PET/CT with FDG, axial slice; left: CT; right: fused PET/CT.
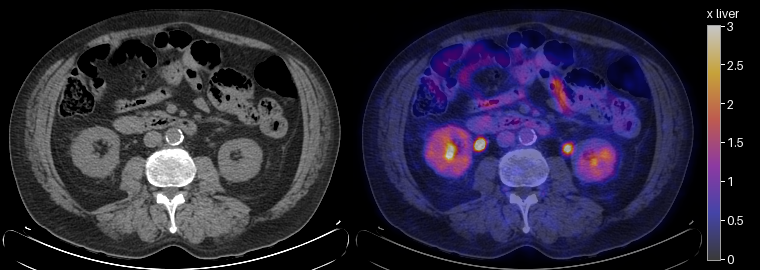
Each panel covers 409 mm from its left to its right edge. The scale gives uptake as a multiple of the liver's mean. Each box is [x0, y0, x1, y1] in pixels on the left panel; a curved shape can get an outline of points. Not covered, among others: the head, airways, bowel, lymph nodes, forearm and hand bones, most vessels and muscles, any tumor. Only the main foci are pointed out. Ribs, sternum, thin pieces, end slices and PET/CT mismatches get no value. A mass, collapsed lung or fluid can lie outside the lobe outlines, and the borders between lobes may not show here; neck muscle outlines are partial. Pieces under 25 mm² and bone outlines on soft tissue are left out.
Abdominal level.
Left kidney, [217, 138, 261, 181], about 1.3 x liver. Right kidney [71, 126, 118, 177]: about 1.4 x liver. Pancreas: [153, 110, 165, 116] and [143, 111, 149, 116]. Aorta, [165, 128, 183, 144], about 0.8 x liver. IVC [143, 131, 161, 146]: about 0.8 x liver. Left paraspinal muscles, [177, 200, 242, 241], about 0.3 x liver. The right paraspinal muscles are at [101, 205, 167, 239], about 0.4 x liver. Left psoas muscle [197, 158, 219, 191]: about 0.3 x liver. The right psoas muscle is at [121, 158, 143, 194], about 0.4 x liver. The vertebra is at [146, 150, 194, 186] and outline 158,195 168,200 172,200 178,195 182,196 183,201 174,208 173,223 175,230 173,232 170,230 172,222 169,211 164,203 157,201, about 0.5 x liver.
Increased uptake in or close to the left kidney lies at [210, 144, 218, 153] and [239, 159, 242, 164]; highest among them: peak above the display maximum of 3 x liver. On PET there is increased uptake at [91, 141, 103, 160] and [121, 138, 132, 150], in or next to the right kidney (highest among them: peak above the display maximum of 3 x liver).